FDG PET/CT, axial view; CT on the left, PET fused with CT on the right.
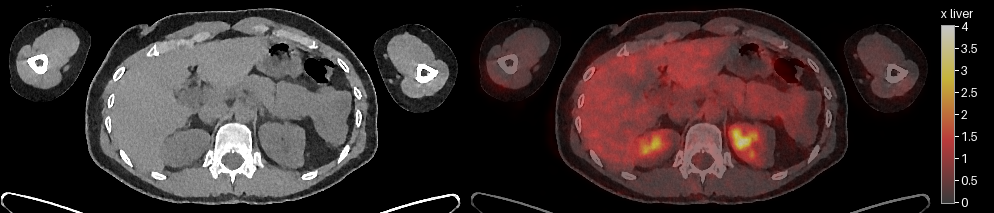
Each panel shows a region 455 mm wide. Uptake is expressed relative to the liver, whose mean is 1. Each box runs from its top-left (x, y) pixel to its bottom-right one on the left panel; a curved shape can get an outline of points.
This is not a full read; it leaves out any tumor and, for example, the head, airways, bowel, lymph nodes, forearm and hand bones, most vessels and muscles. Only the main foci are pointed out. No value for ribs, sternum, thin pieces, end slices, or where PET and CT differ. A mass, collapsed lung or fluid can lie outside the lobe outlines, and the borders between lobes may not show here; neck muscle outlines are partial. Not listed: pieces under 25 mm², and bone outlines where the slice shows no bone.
Abdomen.
The left adrenal is at (260, 109) to (266, 114). Left kidney (259, 123) to (306, 167): about 1.4 x liver. Right kidney, (161, 128) to (209, 165), about 1.5 x liver. Liver, (113, 37) to (270, 170), here 1.0 times the whole liver's mean. Pancreas (207, 74) to (273, 104): about 0.9 x liver. Stomach with its contents (256, 39) to (301, 78): about 0.4 x liver. The aorta is at (234, 103) to (255, 121), about 0.8 x liver. IVC (199, 102) to (226, 122): about 0.8 x liver. Left paraspinal muscles, (236, 170) to (297, 194), about 0.3 x liver. Right paraspinal muscles, (169, 170) to (228, 192), about 0.3 x liver. Left humerus (417, 63) to (438, 82): about 0.2 x liver. Right humerus, (27, 52) to (47, 73), about 0.2 x liver. Vertebra, (210, 123) to (254, 180), about 0.5 x liver. Right ribs: (146, 44) to (158, 55) and (113, 67) to (123, 80) and (107, 93) to (114, 106) and (106, 118) to (111, 132) and (119, 150) to (132, 166) and (204, 152) to (212, 165) and (152, 172) to (166, 179). The left ribs are at (309, 41) to (317, 48) and (338, 60) to (348, 72) and (355, 87) to (360, 99) and (356, 110) to (360, 126) and (338, 146) to (348, 163) and (254, 153) to (261, 164) and (301, 172) to (315, 179).
On PET there is increased uptake at (262, 129) to (286, 149), in or next to the left kidney (up to 3.8 x liver). On PET there is increased uptake at (172, 137) to (190, 153), in or next to the right kidney (up to 2.9 x liver).